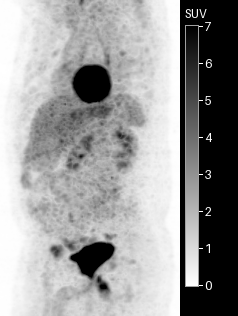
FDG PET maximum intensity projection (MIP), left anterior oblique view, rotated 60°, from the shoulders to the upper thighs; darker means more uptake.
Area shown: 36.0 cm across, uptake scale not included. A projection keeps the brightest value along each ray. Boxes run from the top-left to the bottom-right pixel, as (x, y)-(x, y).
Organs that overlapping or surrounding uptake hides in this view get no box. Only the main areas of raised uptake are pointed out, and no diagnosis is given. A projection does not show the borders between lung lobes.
[{"structure": "heart", "location": "(48, 57)-(112, 102)", "uptake": "peak above the display maximum of SUV 7"}, {"structure": "liver", "location": "(21, 92)-(101, 172)", "uptake": "around SUV 3.1 as projected"}, {"structure": "spleen", "location": "(107, 90)-(146, 127)", "uptake": "around SUV 2.7 as projected"}, {"structure": "left kidney", "location": "(106, 125)-(140, 174)", "uptake": "SUV up to 6.3 here"}, {"structure": "right kidney", "location": "(63, 126)-(100, 177)", "uptake": "SUV up to 6.7 here"}, {"structure": "bladder", "location": "(67, 240)-(116, 280)", "uptake": "peak above the display maximum of SUV 7"}]
A focus of increased uptake lies in the lower neck, near the midline, at (78, 0)-(85, 6); SUV up to 5.2 here. Focal uptake in the chest, left of the midline, at (103, 51)-(110, 67): SUV up to 4.9 here.
Further increased uptake at (94, 275)-(110, 294) and (66, 242)-(74, 250) (brightest of these: peak above the display maximum of SUV 7) lies outside the named organs, though on this projection it may overlap them. There is also increased uptake at (50, 245)-(61, 258) on this projection (SUV up to 5.6 here).